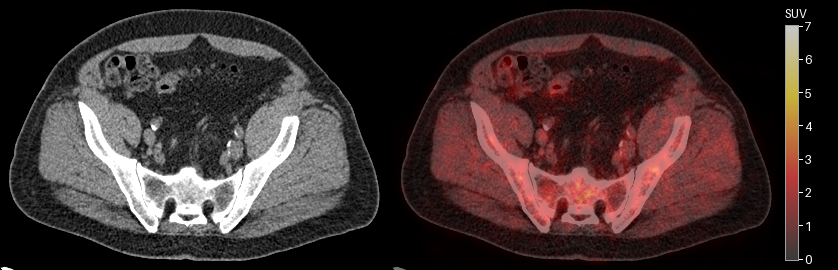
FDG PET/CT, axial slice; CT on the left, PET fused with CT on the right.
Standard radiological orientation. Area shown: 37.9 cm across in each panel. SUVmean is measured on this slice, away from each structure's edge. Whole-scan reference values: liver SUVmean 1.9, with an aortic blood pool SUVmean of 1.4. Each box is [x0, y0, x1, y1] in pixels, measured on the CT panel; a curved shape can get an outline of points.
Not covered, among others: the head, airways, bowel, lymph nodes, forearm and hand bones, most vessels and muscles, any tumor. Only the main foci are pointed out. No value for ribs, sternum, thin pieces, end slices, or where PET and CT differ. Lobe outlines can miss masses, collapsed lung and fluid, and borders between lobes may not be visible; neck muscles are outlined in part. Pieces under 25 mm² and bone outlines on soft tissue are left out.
Pelvic level.
[{"structure": "left iliac artery", "location": "[235, 127, 241, 138]"}, {"structure": "right iliac artery", "location": "[151, 119, 158, 130]"}, {"structure": "left iliac vein", "location": "[228, 140, 243, 158]"}, {"structure": "right iliac vein", "location": "[144, 130, 155, 144]"}, {"structure": "left deep back muscles", "location": "[198, 225, 209, 232]"}, {"structure": "right deep back muscles", "location": "[162, 219, 181, 233]"}, {"structure": "left gluteus maximus", "location": "[238, 196, 337, 235]", "uptake": "SUVmean 1.0"}, {"structure": "right gluteus maximus", "location": "outline 59,188 77,191 105,207 127,214 134,219 134,229 111,226 71,209 53,195 53,191", "uptake": "SUVmean 1.0"}, {"structure": "left gluteus medius", "location": "[256, 116, 344, 207]", "uptake": "SUVmean 1.4"}, {"structure": "right gluteus medius", "location": "[39, 111, 121, 200]", "uptake": "SUVmean 1.2"}, {"structure": "left gluteus minimus", "location": "outline 310,114 321,119 309,147 297,163 278,170 295,146 299,125", "uptake": "SUVmean 1.3"}, {"structure": "right gluteus minimus", "location": "outline 65,107 77,111 84,139 106,169 90,163 71,143 65,123", "uptake": "SUVmean 1.1"}, {"structure": "left iliopsoas", "location": "[244, 91, 303, 156]", "uptake": "SUVmean 1.2"}, {"structure": "right iliopsoas", "location": "[81, 90, 140, 153]", "uptake": "SUVmean 1.2"}, {"structure": "left ilium", "location": "outline 287,116 297,116 298,120 291,152 270,171 247,212 227,232 222,232 221,222 233,209 242,183 241,174 250,162 273,144 281,130 282,120", "uptake": "SUVmean 2.0"}, {"structure": "right ilium", "location": "outline 81,102 97,117 107,143 122,156 135,160 141,196 157,219 154,232 148,230 130,209 113,171 88,144 79,107", "uptake": "SUVmean 1.9"}, {"structure": "sacrum", "location": "[138, 167, 240, 226]", "uptake": "SUVmean 2.0"}]